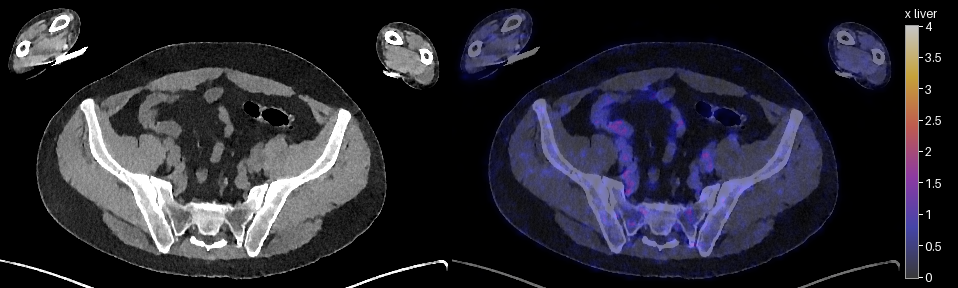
[18F]FDG PET/CT, axial view; CT on the left, PET fused with CT on the right.
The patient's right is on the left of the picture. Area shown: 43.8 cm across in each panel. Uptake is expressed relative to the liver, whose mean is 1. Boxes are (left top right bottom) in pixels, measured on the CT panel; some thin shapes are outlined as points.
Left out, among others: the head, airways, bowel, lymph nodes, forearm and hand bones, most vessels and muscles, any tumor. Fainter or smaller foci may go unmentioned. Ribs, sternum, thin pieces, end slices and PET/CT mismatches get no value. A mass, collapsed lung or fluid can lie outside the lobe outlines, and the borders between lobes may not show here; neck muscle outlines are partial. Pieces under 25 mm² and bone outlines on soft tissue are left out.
Pelvis.
| Structure | Location | Uptake |
|---|---|---|
| left iliac artery | (253 146 260 153) | - |
| right iliac artery | (164 140 175 150) | - |
| left iliac vein | (247 155 260 171) | - |
| right iliac vein | (167 149 178 165) | - |
| left deep back muscles | (216 246 240 257) | - |
| right deep back muscles | (176 240 203 257) | mean uptake 0.3 times the liver's |
| left gluteus maximus | (267 221 320 253) | mean uptake 0.2 times the liver's |
| right gluteus maximus | outline 102,214 110,215 140,232 149,241 149,248 144,250 122,239 102,222 | mean uptake 0.2 times the liver's |
| left gluteus medius | outline 356,137 363,140 368,152 363,182 358,190 326,210 276,228 276,220 293,195 307,184 332,177 344,165 | mean uptake 0.3 times the liver's |
| right gluteus medius | outline 67,131 74,135 78,151 90,167 132,197 141,215 138,222 130,222 102,207 65,179 59,167 58,141 | mean uptake 0.3 times the liver's |
| left gluteus minimus | outline 349,128 352,129 352,137 346,159 337,170 312,182 326,174 335,165 344,142 345,132 | - |
| right gluteus minimus | outline 79,117 86,129 90,153 109,176 91,167 85,159 76,133 76,120 | - |
| left iliopsoas | (258 118 334 177) | mean uptake 0.2 times the liver's |
| right iliopsoas | (101 120 164 171) | mean uptake 0.2 times the liver's |
| left ilium | outline 340,110 347,110 350,118 330,169 303,182 288,194 258,253 249,255 245,240 262,208 266,188 276,180 296,176 322,155 | mean uptake 0.5 times the liver's |
| right ilium | outline 85,99 92,99 107,150 134,173 146,174 152,179 156,205 161,209 172,236 169,250 162,251 157,247 130,186 94,158 87,117 80,109 80,103 | mean uptake 0.5 times the liver's |
| sacrum | outline 154,180 167,183 173,202 183,206 192,203 236,208 248,201 249,194 257,186 264,188 264,195 245,228 241,247 237,247 236,234 227,222 221,225 216,236 199,235 195,224 186,225 176,241 168,214 159,207 and (190 237 227 250) | mean uptake 0.6 times the liver's |